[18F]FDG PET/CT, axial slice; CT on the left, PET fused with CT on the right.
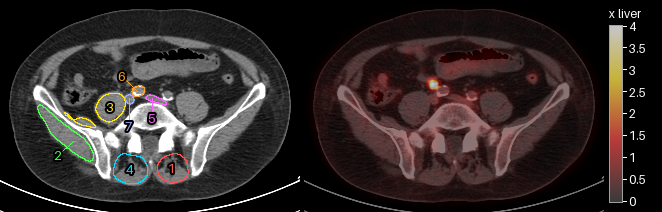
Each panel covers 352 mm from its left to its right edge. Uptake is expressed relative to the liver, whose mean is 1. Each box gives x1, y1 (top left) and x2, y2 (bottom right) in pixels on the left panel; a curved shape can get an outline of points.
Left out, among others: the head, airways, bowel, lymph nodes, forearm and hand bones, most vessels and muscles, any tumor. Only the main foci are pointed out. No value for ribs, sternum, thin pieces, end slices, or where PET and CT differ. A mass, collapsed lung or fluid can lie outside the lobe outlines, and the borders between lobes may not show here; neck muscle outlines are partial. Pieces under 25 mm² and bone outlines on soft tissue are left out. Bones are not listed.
Pelvic level.
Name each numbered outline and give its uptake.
1: left paraspinal muscles, about 0.3 x liver
2: right gluteus medius, about 0.3 x liver
3: right psoas and iliacus, about 0.3 x liver
4: right paraspinal muscles, about 0.3 x liver
5: left iliac vein
6: right common iliac artery
7: right common iliac vein
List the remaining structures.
Left common iliac artery: x1=161 y1=91 x2=172 y2=101
Right gluteus maximus: x1=81 y1=169 x2=91 y2=174
Left gluteus medius: outline 256,103 259,107 250,123 220,155 210,157 208,150 214,137; about 0.3 x liver
Left psoas muscle: x1=175 y1=92 x2=205 y2=120; about 0.2 x liver
Left iliacus muscle: x1=205 y1=118 x2=220 y2=125
There is increased uptake outside the named organs at x1=124 y1=80 x2=133 y2=89 (peak above the display maximum of 4 x liver).